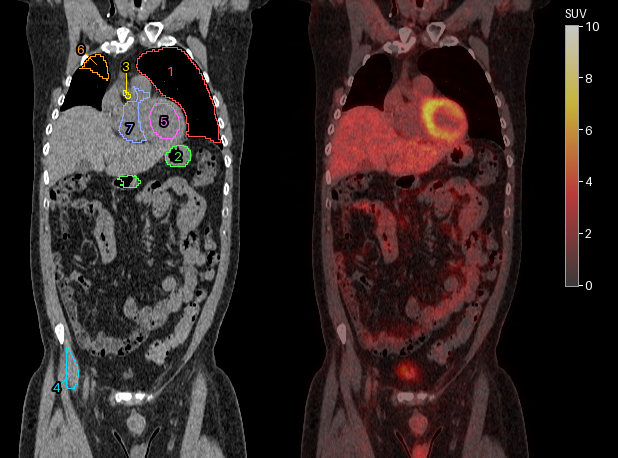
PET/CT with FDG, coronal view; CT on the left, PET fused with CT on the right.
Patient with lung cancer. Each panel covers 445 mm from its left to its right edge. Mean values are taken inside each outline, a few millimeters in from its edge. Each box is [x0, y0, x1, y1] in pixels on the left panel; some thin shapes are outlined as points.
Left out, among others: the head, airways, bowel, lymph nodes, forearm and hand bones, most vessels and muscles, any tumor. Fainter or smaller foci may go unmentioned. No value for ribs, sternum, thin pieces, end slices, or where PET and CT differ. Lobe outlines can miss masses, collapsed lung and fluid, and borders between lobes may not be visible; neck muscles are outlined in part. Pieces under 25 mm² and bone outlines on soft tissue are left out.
The plane lies in the front part of the trunk.
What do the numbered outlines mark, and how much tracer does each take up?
1: upper lobe of the left lung, mean SUV 0.4
2: stomach with its contents, mean SUV 1.3
3: aorta
4: right iliopsoas muscle, mean SUV 0.7
5: left ventricle, mean SUV 3.5
6: upper lobe of the right lung, mean SUV 0.3
7: right ventricle, mean SUV 2.1
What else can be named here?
Bladder: [123, 374, 131, 376]
Gallbladder: [75, 161, 89, 172]; mean SUV 2.1
Liver: [48, 107, 169, 185]; mean SUV 3.0
Lower lobe of the left lung: [216, 143, 220, 147]
Middle lobe of the right lung: [60, 69, 108, 110]; mean SUV 0.4
Left lobe of the thyroid: [139, 13, 141, 18]
Heart muscle: [139, 98, 185, 144]; mean SUV 5.2
Right atrium: [102, 86, 122, 129]; mean SUV 2.0
Right external iliac or femoral artery: [83, 377, 88, 397]
Pulmonary artery: [131, 75, 150, 91]; mean SUV 1.9
Left pubic bone near the pubic tubercle: [137, 394, 141, 397]
Right iliac bone: [55, 323, 63, 342]
Right pubic bone near the pubic tubercle: [115, 392, 129, 401]
Left clavicle: [145, 23, 162, 42]; mean SUV 0.7
Right clavicle: [117, 26, 127, 42]; mean SUV 0.9
Sternum: [120, 36, 132, 52]
Right ribs: [102, 43, 108, 52] and [80, 56, 87, 65] and [66, 77, 70, 85] and [59, 96, 63, 104] and [52, 109, 56, 119] and [45, 124, 51, 134] and [43, 145, 48, 155] and [43, 171, 47, 183] and [43, 199, 48, 207]
Left ribs: [165, 36, 174, 46] and [186, 51, 192, 59] and [203, 73, 207, 82] and [213, 96, 218, 106] and [218, 118, 222, 129] and [221, 135, 226, 145] and [224, 156, 229, 166] and [223, 184, 227, 194] and [222, 208, 227, 215]
On PET there is increased uptake at [120, 368, 122, 371], in or next to the bladder (SUV up to 4.8 here).